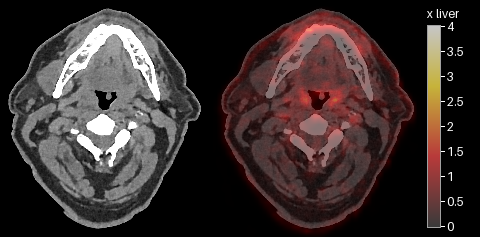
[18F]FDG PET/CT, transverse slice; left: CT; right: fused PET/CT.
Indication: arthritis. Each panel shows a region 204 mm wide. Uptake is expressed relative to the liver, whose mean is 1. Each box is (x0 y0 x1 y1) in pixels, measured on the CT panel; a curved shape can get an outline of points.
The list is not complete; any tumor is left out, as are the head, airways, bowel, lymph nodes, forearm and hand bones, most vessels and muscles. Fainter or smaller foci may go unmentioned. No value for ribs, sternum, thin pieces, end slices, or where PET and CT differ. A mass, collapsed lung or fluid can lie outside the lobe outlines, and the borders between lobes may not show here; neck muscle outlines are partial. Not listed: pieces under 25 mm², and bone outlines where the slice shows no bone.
Level of the upper cervical spine.
The cervical vertebrae (parts of two levels) are at (87 114 112 135) and (129 122 135 129) and (116 130 128 136) and (107 133 129 165) and (78 137 100 159).
A focus of increased uptake lies at the level of the upper neck, left of the midline, in front of the spine, at (117 97 125 104); peak uptake 2.0 times the liver's mean. There is a focus of increased uptake at the level of the upper neck, near the midline, in front of the spine (peak uptake 1.7 times the liver's mean), at (89 96 95 103).